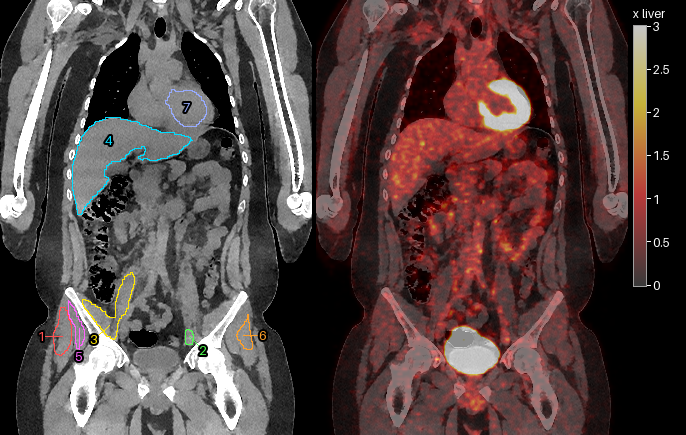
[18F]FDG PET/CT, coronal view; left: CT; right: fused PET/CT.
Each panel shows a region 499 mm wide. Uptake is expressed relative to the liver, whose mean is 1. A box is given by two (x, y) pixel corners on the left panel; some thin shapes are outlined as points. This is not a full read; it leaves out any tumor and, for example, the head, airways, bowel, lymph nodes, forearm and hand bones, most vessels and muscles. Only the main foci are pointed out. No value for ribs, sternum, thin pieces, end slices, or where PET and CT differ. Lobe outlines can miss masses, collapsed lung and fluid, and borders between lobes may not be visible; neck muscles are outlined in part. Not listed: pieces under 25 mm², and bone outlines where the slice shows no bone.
The plane lies in the middle of the trunk.
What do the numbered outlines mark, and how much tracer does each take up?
1: right gluteus medius, mean uptake 0.4 times the liver's
2: left external iliac vein, mean uptake 0.9 times the liver's
3: right iliopsoas, mean uptake 0.3 times the liver's
4: liver, mean uptake on this slice 1.0 times the whole liver's mean
5: right gluteus minimus, mean uptake 0.4 times the liver's
6: left gluteus medius, mean uptake 0.3 times the liver's
7: left ventricle, mean uptake 2.5 times the liver's
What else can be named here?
Urinary bladder: (133, 346)-(179, 371); peak above 3 times the liver's mean, the top of the scale
Gallbladder: (105, 162)-(126, 173); mean uptake 0.4 times the liver's
Left lower lobe: (231, 129)-(234, 131)
Right middle lobe: (84, 84)-(134, 128); mean uptake 0.2 times the liver's
Left upper lobe: (182, 31)-(234, 129); mean uptake 0.2 times the liver's
Right upper lobe: (93, 32)-(139, 93); mean uptake 0.2 times the liver's
Pancreas: (133, 166)-(159, 205) and (170, 159)-(185, 176); mean uptake 0.7 times the liver's
Stomach: (188, 137)-(209, 158); mean uptake 0.7 times the liver's
Myocardium: outline (180, 81) (191, 82) (198, 86) (208, 96) (213, 106) (213, 118) (203, 130) (196, 133) (175, 130) (169, 126) (166, 118) (165, 104) (170, 109) (173, 118) (183, 127) (196, 127) (207, 114) (205, 101) (196, 91) (192, 89) (176, 90) (173, 88) (173, 85); above 3 times the liver's mean, the top of the scale
Right atrium: (127, 80)-(163, 125); mean uptake 0.8 times the liver's
Right ventricle: (158, 107)-(166, 124)
Aorta: (145, 42)-(173, 96) and (156, 214)-(168, 256); mean uptake 0.8 times the liver's
Left common iliac artery: (159, 266)-(168, 285)
Left iliac artery: (183, 315)-(191, 329)
Right iliac artery: outline (154, 267) (158, 270) (153, 288) (132, 307) (128, 318) (122, 323) (122, 316) (126, 314) (129, 306) (143, 291); mean uptake 0.7 times the liver's
Right external iliac vein: (119, 322)-(128, 340); mean uptake 0.6 times the liver's
Inferior vena cava: (147, 227)-(153, 238)
Portal and splenic vein: (155, 169)-(165, 171) and (168, 174)-(173, 176) and (136, 149)-(140, 150)
Pulmonary artery: (164, 60)-(180, 78); mean uptake 0.9 times the liver's
Left gluteus minimus: (225, 310)-(246, 354); mean uptake 0.4 times the liver's
Left iliopsoas: outline (183, 276) (189, 276) (192, 281) (196, 294) (196, 305) (199, 307) (202, 316) (208, 314) (225, 300) (232, 297) (234, 299) (234, 303) (228, 313) (213, 326) (209, 333) (199, 339) (195, 338) (190, 321) (183, 308) (181, 299); mean uptake 0.2 times the liver's
Left ilium and acetabulum: outline (241, 290) (245, 291) (245, 299) (238, 306) (233, 318) (225, 327) (221, 335) (220, 345) (208, 345) (193, 360) (193, 368) (185, 364) (184, 359) (188, 352) (196, 342) (209, 334) (224, 318); mean uptake 0.5 times the liver's
Left pubic bone: (163, 385)-(174, 400)
Right ilium and acetabulum: outline (67, 286) (72, 287) (83, 308) (103, 334) (117, 342) (125, 352) (128, 360) (127, 364) (119, 366) (107, 349) (91, 344) (91, 335) (81, 319) (76, 305) (65, 293); mean uptake 0.5 times the liver's
Right pubic bone: (138, 382)-(148, 398); mean uptake 0.5 times the liver's
Left clavicle: (217, 0)-(229, 8)
Right clavicle: (91, 0)-(101, 4)
Left femur: (197, 346)-(242, 429); mean uptake 0.2 times the liver's
Right femur: (70, 346)-(114, 426); mean uptake 0.2 times the liver's
Left humerus: outline (250, 0) (275, 1) (275, 10) (272, 17) (274, 38) (282, 69) (284, 88) (291, 116) (298, 132) (302, 155) (302, 178) (298, 186) (301, 203) (296, 206) (290, 206) (287, 201) (287, 197) (292, 191) (290, 155) (281, 117) (278, 113) (271, 72) (264, 53) (262, 37) (257, 22) (250, 15) (248, 8); mean uptake 0.1 times the liver's
Right humerus: outline (49, 50) (48, 70) (22, 167) (22, 193) (25, 203) (22, 209) (16, 210) (11, 203) (13, 196) (16, 194) (13, 180) (16, 149) (18, 148) (19, 136) and (47, 0)-(72, 30); mean uptake 0.2 times the liver's
Left scapula: (235, 0)-(242, 8)
Right scapula: (73, 0)-(90, 14); mean uptake 0.4 times the liver's
Vertebra: (154, 0)-(165, 0)
Right ribs: (115, 37)-(126, 46) and (99, 55)-(105, 64) and (91, 79)-(95, 88) and (84, 97)-(89, 109) and (80, 119)-(84, 126) and (75, 135)-(79, 144) and (69, 150)-(73, 159) and (66, 170)-(70, 179) and (68, 190)-(71, 200)
Left ribs: (193, 32)-(205, 43) and (214, 54)-(220, 61) and (225, 75)-(229, 85) and (230, 96)-(234, 106) and (233, 119)-(237, 126) and (239, 135)-(243, 143) and (242, 152)-(246, 163) and (244, 176)-(246, 185) and (238, 201)-(243, 210)
On PET there is increased uptake at (128, 326)-(182, 374), in or next to the urinary bladder (peak above 3 times the liver's mean, the top of the scale). The bladder's uptake reaches beyond its CT outline.